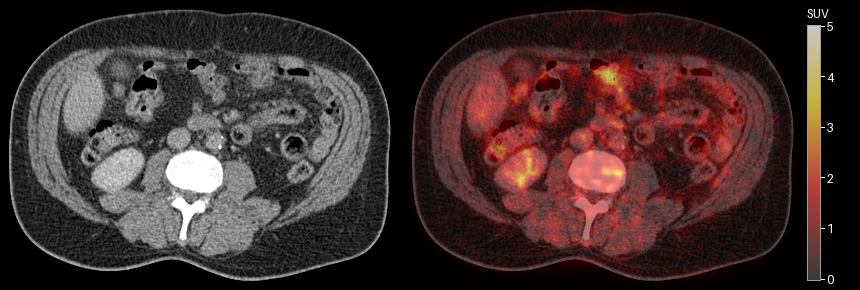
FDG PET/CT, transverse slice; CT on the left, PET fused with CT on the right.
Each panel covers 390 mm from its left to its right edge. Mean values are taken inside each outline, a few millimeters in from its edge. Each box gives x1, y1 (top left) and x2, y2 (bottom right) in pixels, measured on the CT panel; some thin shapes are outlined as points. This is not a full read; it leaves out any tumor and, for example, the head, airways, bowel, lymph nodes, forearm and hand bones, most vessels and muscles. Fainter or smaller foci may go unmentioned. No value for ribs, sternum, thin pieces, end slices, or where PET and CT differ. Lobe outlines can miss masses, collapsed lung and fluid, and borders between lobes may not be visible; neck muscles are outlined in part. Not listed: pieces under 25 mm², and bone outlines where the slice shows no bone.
Abdominal level.
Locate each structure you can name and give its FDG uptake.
Gallbladder: x1=113 y1=64 x2=125 y2=74. The right kidney is at x1=92 y1=148 x2=143 y2=190, SUVmean 2.1. The liver is at x1=64 y1=71 x2=103 y2=133. Aorta, x1=206 y1=132 x2=223 y2=148, SUVmean 1.3. Inferior vena cava x1=167 y1=128 x2=189 y2=147: SUVmean 1.7. Left deep back muscles, x1=191 y1=209 x2=252 y2=253, SUVmean 0.9. Right deep back muscles x1=122 y1=204 x2=180 y2=245: SUVmean 1.0. Left psoas, x1=224 y1=161 x2=252 y2=198, SUVmean 0.6. The right psoas is at x1=143 y1=151 x2=168 y2=189, SUVmean 0.9. Vertebra, x1=166 y1=151 x2=222 y2=191 and outline 178,198 189,206 193,203 202,203 205,208 191,215 183,239 180,237 183,212 172,205, SUVmean 1.9.